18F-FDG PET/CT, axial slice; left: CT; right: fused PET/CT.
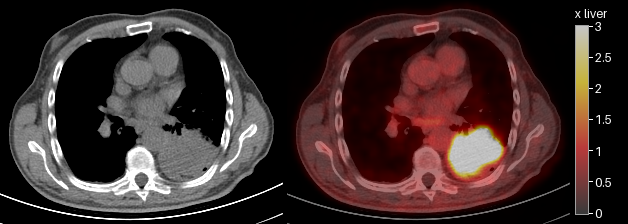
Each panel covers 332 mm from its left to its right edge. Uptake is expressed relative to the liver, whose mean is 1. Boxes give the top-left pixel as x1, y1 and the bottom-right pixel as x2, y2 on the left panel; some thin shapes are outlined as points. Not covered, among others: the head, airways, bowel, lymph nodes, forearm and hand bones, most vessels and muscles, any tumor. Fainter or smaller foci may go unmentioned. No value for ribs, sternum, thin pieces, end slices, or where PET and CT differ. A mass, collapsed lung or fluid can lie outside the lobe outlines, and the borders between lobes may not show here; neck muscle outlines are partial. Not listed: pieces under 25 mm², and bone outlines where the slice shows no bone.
Chest.
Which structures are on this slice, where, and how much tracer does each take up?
On this slice:
Left lower lobe: x1=175 y1=122 x2=184 y2=126 and x1=201 y1=167 x2=206 y2=173
Right lower lobe: x1=58 y1=127 x2=136 y2=182; mean uptake 0.3 times the liver's
Right middle lobe: x1=56 y1=76 x2=111 y2=139; mean uptake 0.2 times the liver's
Left upper lobe: x1=163 y1=33 x2=225 y2=145; mean uptake 0.3 times the liver's
Right upper lobe: x1=58 y1=35 x2=146 y2=83; mean uptake 0.2 times the liver's
Left atrium: x1=137 y1=96 x2=159 y2=114
Aorta: x1=121 y1=60 x2=151 y2=85 and x1=143 y1=127 x2=165 y2=139 and x1=147 y1=147 x2=156 y2=151; mean uptake 0.8 times the liver's
Junction of the right ventricular outflow tract and the main pulmonary artery: x1=150 y1=46 x2=176 y2=75
Left deep back muscles: x1=148 y1=193 x2=173 y2=203
Right deep back muscles: x1=113 y1=192 x2=138 y2=203
Left scapula: outline 251,125 254,125 256,130 242,141 238,155 221,171 220,169 238,152 239,138
Right scapula: outline 31,141 42,148 48,170 67,188 60,185 48,173 42,156 30,149 29,142
Sternum: x1=126 y1=22 x2=151 y2=35
Vertebrae (parts of two levels): outline 136,148 142,148 150,154 154,170 152,180 168,187 169,192 146,189 149,178 140,171 133,177 137,188 115,193 131,181 129,153 and x1=138 y1=191 x2=147 y2=198
Right ribs: x1=53 y1=63 x2=61 y2=81 and x1=48 y1=92 x2=54 y2=106 and x1=48 y1=116 x2=55 y2=132 and x1=52 y1=141 x2=61 y2=163 and outline 126,174 129,178 128,181 110,191 89,190 72,182 74,178 89,184 112,184 121,180
Left ribs: x1=221 y1=62 x2=229 y2=81 and x1=226 y1=91 x2=231 y2=104 and x1=226 y1=111 x2=232 y2=125 and x1=221 y1=131 x2=228 y2=149 and outline 212,166 215,166 215,169 207,180 197,185 182,187 184,183 204,175 and x1=155 y1=174 x2=159 y2=181
Increased uptake in the chest, left of the midline, next to the left upper lobe covers x1=160 y1=125 x2=216 y2=178 (peak above 3 times the liver's mean, the top of the scale).